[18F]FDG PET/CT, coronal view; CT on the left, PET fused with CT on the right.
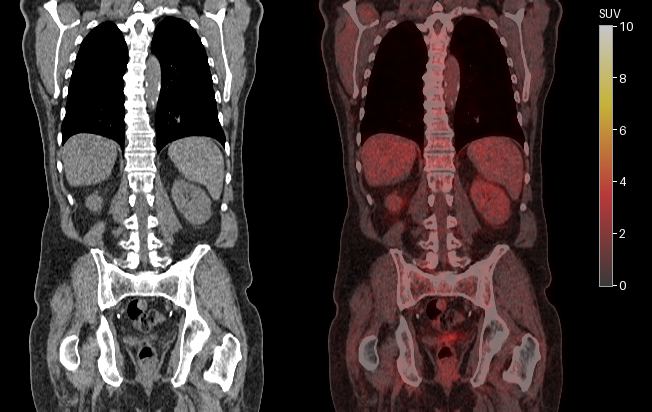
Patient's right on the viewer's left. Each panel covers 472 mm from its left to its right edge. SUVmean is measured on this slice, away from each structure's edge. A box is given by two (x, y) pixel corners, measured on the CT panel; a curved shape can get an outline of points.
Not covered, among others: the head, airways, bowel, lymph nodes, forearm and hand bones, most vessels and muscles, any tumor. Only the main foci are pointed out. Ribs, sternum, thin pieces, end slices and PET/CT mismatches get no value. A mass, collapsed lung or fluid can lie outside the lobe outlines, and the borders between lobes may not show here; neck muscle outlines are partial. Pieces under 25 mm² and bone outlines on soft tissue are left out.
The plane lies in the back part of the trunk.
[{"structure": "left kidney", "location": "(171, 178)-(210, 224)", "uptake": "mean SUV 2.1"}, {"structure": "right kidney", "location": "(84, 193)-(102, 212)"}, {"structure": "liver", "location": "(62, 133)-(116, 186)", "uptake": "mean SUV 2.0"}, {"structure": "lower lobe of the left lung", "location": "(151, 47)-(224, 151)", "uptake": "mean SUV 0.4"}, {"structure": "lower lobe of the right lung", "location": "(61, 60)-(126, 149)", "uptake": "mean SUV 0.3"}, {"structure": "upper lobe of the left lung", "location": "(151, 17)-(206, 57)", "uptake": "mean SUV 0.3"}, {"structure": "upper lobe of the right lung", "location": "(76, 22)-(126, 61)", "uptake": "mean SUV 0.4"}, {"structure": "spleen", "location": "(168, 137)-(223, 199)", "uptake": "mean SUV 1.8"}, {"structure": "aorta", "location": "(144, 54)-(160, 111)", "uptake": "mean SUV 1.5"}, {"structure": "left paraspinal muscles", "location": "(143, 0)-(161, 10)", "uptake": "mean SUV 0.8"}, {"structure": "right paraspinal muscles", "location": "(115, 0)-(132, 18)", "uptake": "mean SUV 0.8"}, {"structure": "right gluteus maximus", "location": "(51, 285)-(69, 338)", "uptake": "mean SUV 0.8"}, {"structure": "left gluteus medius", "location": "(196, 253)-(237, 330)", "uptake": "mean SUV 0.9"}, {"structure": "right gluteus medius", "location": "(71, 253)-(95, 306)", "uptake": "mean SUV 0.9"}, {"structure": "left gluteus minimus", "location": "outline (202, 309) (206, 311) (217, 324) (219, 332) (216, 332) (212, 329) (211, 326) (207, 323) (204, 315) (202, 314)"}, {"structure": "left psoas muscle", "location": "(157, 180)-(177, 242)", "uptake": "mean SUV 0.9"}, {"structure": "right psoas muscle", "location": "(112, 176)-(126, 220)", "uptake": "mean SUV 1.2"}, {"structure": "left iliac bone, acetabulum and ischium", "location": "outline (200, 243) (206, 243) (210, 248) (201, 258) (201, 261) (196, 264) (192, 277) (193, 295) (196, 312) (203, 318) (210, 330) (206, 338) (203, 339) (200, 349) (189, 361) (189, 368) (184, 375) (184, 381) (180, 385) (173, 387) (171, 376) (176, 372) (179, 364) (181, 337) (183, 324) (185, 323) (185, 309) (180, 304) (177, 304) (180, 299) (182, 282) (179, 262) (187, 260)", "uptake": "mean SUV 0.9"}, {"structure": "right iliac bone and ischium", "location": "outline (90, 249) (101, 251) (103, 259) (107, 262) (107, 289) (109, 290) (112, 304) (104, 308) (101, 314) (104, 316) (111, 333) (112, 345) (114, 346) (114, 364) (122, 378) (118, 387) (107, 383) (98, 368) (100, 352) (96, 344) (96, 330) (100, 323) (101, 311) (98, 304) (98, 268)", "uptake": "mean SUV 1.1"}, {"structure": "sacrum", "location": "(108, 262)-(181, 302)", "uptake": "mean SUV 1.4"}, {"structure": "left femur", "location": "(204, 333)-(240, 390)", "uptake": "mean SUV 0.5"}, {"structure": "right femur", "location": "(60, 335)-(78, 370)", "uptake": "mean SUV 0.3"}, {"structure": "left scapula", "location": "outline (222, 7) (224, 14) (221, 22) (221, 38) (226, 63) (231, 75) (227, 100) (223, 98) (226, 67) (222, 55) (218, 24) (203, 14) (216, 13)", "uptake": "mean SUV 0.7"}, {"structure": "right scapula", "location": "outline (51, 0) (55, 2) (58, 20) (65, 26) (72, 24) (78, 17) (80, 19) (76, 27) (64, 29) (60, 37) (55, 69) (55, 80) (58, 86) (58, 95) (56, 96) (54, 96) (54, 67) (60, 28) (44, 6) (46, 2)", "uptake": "mean SUV 0.7"}, {"structure": "vertebrae (parts of 17 levels)", "location": "(133, 2)-(142, 10) and (126, 6)-(161, 23) and (127, 22)-(148, 40) and (130, 41)-(148, 53) and (129, 54)-(145, 66) and (127, 66)-(143, 78) and (127, 77)-(142, 91) and (131, 92)-(143, 104) and (128, 105)-(146, 117) and (129, 118)-(148, 132) and (126, 135)-(150, 149) and (126, 152)-(156, 169) and (127, 172)-(154, 190) and (146, 193)-(153, 205) and (129, 195)-(134, 205) and (124, 215)-(136, 227) and (148, 215)-(156, 226) and (121, 232)-(138, 250) and (148, 234)-(160, 246) and (150, 251)-(168, 267) and (115, 253)-(137, 267) and (141, 272)-(151, 272)", "uptake": "mean SUV 1.8"}, {"structure": "right ribs", "location": "(86, 21)-(95, 27) and (118, 24)-(127, 31) and (75, 36)-(81, 44) and (125, 36)-(128, 42) and (69, 52)-(74, 61) and (65, 69)-(70, 78) and (63, 86)-(67, 96) and (60, 109)-(64, 121) and (57, 133)-(61, 145) and (57, 161)-(60, 171) and (68, 195)-(72, 203)"}, {"structure": "left ribs", "location": "(163, 7)-(176, 12) and (190, 21)-(196, 27) and (148, 22)-(153, 31) and (202, 37)-(206, 46) and (208, 58)-(213, 66) and (212, 75)-(217, 83) and (216, 92)-(219, 102) and (218, 112)-(222, 126) and (225, 142)-(229, 154) and (226, 172)-(229, 183) and (221, 204)-(226, 211)"}]